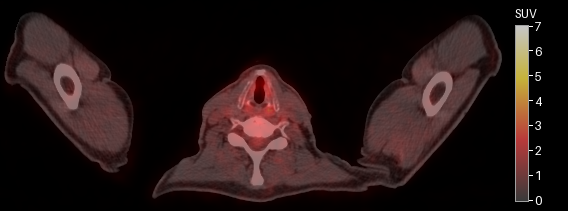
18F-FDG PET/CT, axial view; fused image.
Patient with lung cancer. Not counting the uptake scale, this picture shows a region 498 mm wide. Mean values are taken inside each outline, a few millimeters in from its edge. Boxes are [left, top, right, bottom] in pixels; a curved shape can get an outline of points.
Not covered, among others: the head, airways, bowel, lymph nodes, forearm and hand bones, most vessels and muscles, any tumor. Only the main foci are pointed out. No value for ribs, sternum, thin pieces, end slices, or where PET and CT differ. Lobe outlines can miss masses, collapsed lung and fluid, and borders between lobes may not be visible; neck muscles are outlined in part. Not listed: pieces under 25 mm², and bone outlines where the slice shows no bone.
Lower neck.
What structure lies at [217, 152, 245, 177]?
Right deep back muscles (part), SUVmean 0.8.
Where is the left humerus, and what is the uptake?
At [423, 70, 452, 115]; SUVmean 0.7.
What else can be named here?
Cervical vertebrae (parts of two levels): [231, 117, 288, 136] and outline 229,134 236,134 242,138 252,152 262,152 267,149 257,163 262,182 252,182 254,160 242,145 229,142 and [268, 138, 287, 147] and [269, 144, 285, 148]; SUVmean 1.9
Left deep back muscles (part): [263, 157, 290, 180]; SUVmean 0.8
Right humerus: [54, 63, 80, 108]; SUVmean 0.7